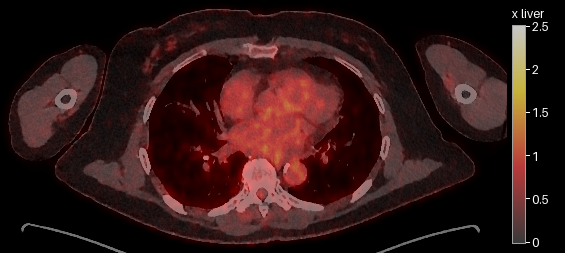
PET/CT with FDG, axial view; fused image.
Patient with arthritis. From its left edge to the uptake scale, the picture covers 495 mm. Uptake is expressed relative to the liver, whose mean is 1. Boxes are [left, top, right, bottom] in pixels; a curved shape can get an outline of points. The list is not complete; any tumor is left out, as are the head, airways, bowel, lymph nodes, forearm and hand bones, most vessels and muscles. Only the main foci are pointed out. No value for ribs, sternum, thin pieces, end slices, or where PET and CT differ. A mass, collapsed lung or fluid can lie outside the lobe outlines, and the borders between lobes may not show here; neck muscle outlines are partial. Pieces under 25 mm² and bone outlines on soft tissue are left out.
Thoracic level.
Lower lobe of the left lung, [290, 107, 381, 203], about 0.2 x liver. Lower lobe of the right lung, [147, 126, 247, 208], about 0.3 x liver. The middle lobe of the right lung is at [150, 55, 230, 136], about 0.2 x liver. Upper lobe of the left lung at outline 316,57 338,61 355,72 375,100 376,108 368,106 345,116 346,90 342,80 332,69 311,62 310,58. The heart muscle is at [289, 84, 342, 126], about 0.7 x liver. Left atrium, [233, 118, 302, 154], about 0.9 x liver. The right atrium is at [221, 73, 257, 118], about 0.8 x liver. Left ventricle at [286, 104, 294, 115]. Right ventricle [269, 68, 318, 98]: about 0.8 x liver. The aorta is at [285, 161, 307, 185] and [257, 92, 279, 114], about 0.9 x liver. Left paraspinal muscles [269, 207, 308, 224]: about 0.3 x liver. The right paraspinal muscles are at [221, 207, 260, 226], about 0.4 x liver. The left humerus is at [456, 84, 478, 103], about 0.1 x liver. Right humerus [55, 89, 75, 108]: about 0.1 x liver. The sternum is at [249, 44, 278, 57]. Vertebrae (parts of two levels) at [236, 159, 289, 212] and [259, 205, 268, 217]. The right ribs are at [173, 50, 206, 70] and [144, 96, 154, 121] and [139, 147, 149, 172] and outline 245,185 247,188 246,195 233,208 222,214 212,216 204,214 235,198 and [162, 195, 186, 214]. Left ribs at [335, 58, 360, 75] and [373, 93, 383, 112] and [381, 136, 389, 158] and [352, 179, 371, 201] and outline 278,184 283,191 291,196 302,201 323,205 326,208 313,210 295,206 278,193 276,189.